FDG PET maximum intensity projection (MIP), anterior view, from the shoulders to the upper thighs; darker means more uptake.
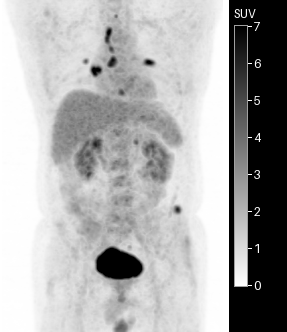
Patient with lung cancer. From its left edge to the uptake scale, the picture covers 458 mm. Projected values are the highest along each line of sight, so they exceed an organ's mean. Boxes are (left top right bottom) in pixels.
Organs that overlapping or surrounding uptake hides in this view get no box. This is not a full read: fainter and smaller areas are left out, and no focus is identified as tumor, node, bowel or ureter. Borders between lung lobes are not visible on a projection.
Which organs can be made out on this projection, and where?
[{"structure": "heart", "location": "(93 64 157 110)", "uptake": "peak SUV 3.7 in this picture"}, {"structure": "liver", "location": "(50 90 162 168)", "uptake": "projected value about SUV 3.0"}, {"structure": "spleen", "location": "(138 109 183 147)", "uptake": "projected value about SUV 2.5"}, {"structure": "right kidney", "location": "(70 134 104 189)", "uptake": "peak SUV 6.2 in this picture"}, {"structure": "left kidney", "location": "(136 136 173 188)", "uptake": "peak SUV 5.1 in this picture"}]
A focus of increased uptake lies in the chest, right of the midline, at (89 65 102 77); peak above SUV 7, the top of the scale. There is a focus of increased uptake over a left rib (peak above SUV 7, the top of the scale), at (143 58 154 65). There is a focus of increased uptake in the chest, near the midline (peak above SUV 7, the top of the scale), at (103 26 112 45). There is a focus of increased uptake in the chest, near the midline (peak SUV 6.7 in this picture), at (106 55 117 68). Focal uptake over the left hip bone, at (174 206 180 213): peak SUV 6.2 in this picture. A focus of increased uptake lies in the chest, near the midline, at (108 44 114 53); peak SUV 5.1 in this picture.
There is also increased uptake at (94 245 142 279) on this projection (peak above SUV 7, the top of the scale).